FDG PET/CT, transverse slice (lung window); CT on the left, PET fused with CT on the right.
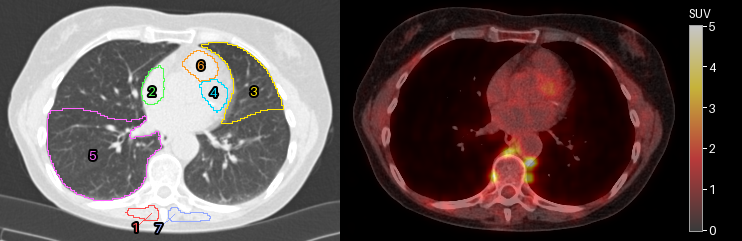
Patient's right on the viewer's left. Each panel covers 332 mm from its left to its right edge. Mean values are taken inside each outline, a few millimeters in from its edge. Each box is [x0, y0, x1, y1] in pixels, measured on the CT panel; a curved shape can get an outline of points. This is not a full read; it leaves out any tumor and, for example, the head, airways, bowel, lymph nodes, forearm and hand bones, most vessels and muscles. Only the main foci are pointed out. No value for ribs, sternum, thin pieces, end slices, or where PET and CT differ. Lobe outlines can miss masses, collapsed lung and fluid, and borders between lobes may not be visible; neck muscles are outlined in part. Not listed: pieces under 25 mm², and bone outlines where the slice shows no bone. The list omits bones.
Thoracic level.
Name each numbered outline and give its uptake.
1: right paraspinal muscles, mean SUV 0.8
2: right atrium, mean SUV 1.1
3: upper lobe of the left lung, mean SUV 0.3
4: heart muscle, mean SUV 1.7
5: lower lobe of the right lung, mean SUV 0.4
6: right ventricle, mean SUV 1.0
7: left paraspinal muscles, mean SUV 0.6
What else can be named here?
Lower lobe of the left lung: [184, 110, 289, 204]; mean SUV 0.4 away from the focus
Middle lobe of the right lung: [51, 39, 178, 120]; mean SUV 0.3
Upper lobe of the right lung: [151, 42, 167, 46]
Left atrium: [150, 102, 209, 132]; mean SUV 1.0
Aorta: [171, 133, 198, 160] and [165, 73, 190, 98]; mean SUV 1.2
A focus of increased uptake lies at the edge of the lower lobe of the left lung, at [179, 159, 193, 182]; peak above the display maximum of SUV 5. A focus of increased uptake lies in the chest, right of the midline, next to the spine and the lower lobe of the right lung, at [145, 172, 150, 182]; SUV up to 4.7 here. A focus of increased uptake lies in the chest, near the midline, next to the spine and the lower lobe of the right lung, at [158, 147, 169, 155]; SUV up to 4.0 here. Uptake next to a vertebra can come from degenerative change or muscle, though infection, inflammation or a tumor can look alike.